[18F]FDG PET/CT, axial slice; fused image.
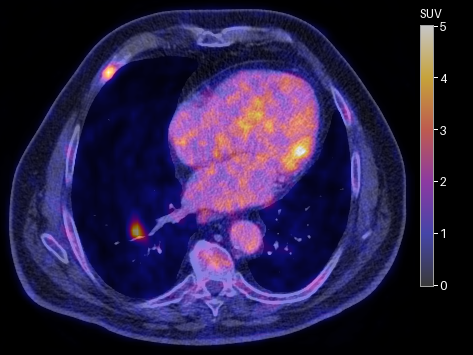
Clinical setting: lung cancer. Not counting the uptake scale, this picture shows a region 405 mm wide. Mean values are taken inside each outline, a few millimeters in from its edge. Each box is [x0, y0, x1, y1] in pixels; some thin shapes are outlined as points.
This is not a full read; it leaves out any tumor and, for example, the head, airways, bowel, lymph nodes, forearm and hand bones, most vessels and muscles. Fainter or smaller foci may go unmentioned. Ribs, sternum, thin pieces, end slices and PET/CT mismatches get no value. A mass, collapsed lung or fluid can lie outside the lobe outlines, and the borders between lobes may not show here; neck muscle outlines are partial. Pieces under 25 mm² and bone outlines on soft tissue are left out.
Chest.
On this slice:
Left lower lobe: [248, 183, 349, 292]; SUVmean 0.6
Right lower lobe: [73, 159, 195, 296]; SUVmean 0.5
Right middle lobe: [76, 57, 195, 176]; SUVmean 0.4
Left upper lobe: [295, 113, 349, 187]; SUVmean 0.4
Myocardium: outline 290,76 308,82 314,89 320,105 320,127 308,164 292,178 278,182 276,177 298,156 309,133 312,108 305,89 300,85 285,87 274,97 254,132 235,139 232,136 262,93; SUVmean 2.9
Left atrium: [188, 156, 274, 210]; SUVmean 2.1
Right atrium: [167, 99, 223, 164]; SUVmean 2.0
Left ventricle: [232, 86, 311, 178]; SUVmean 2.4
Right ventricle: [204, 68, 289, 136]; SUVmean 2.0
Aorta: [230, 220, 261, 253]; SUVmean 2.2
Left deep back muscles: [221, 302, 266, 319]; SUVmean 0.9
Right deep back muscles: [159, 303, 207, 324]; SUVmean 0.8
Right scapula: [41, 234, 67, 262]; SUVmean 1.1
Sternum: [197, 31, 230, 46]
Vertebrae (parts of two levels): [191, 242, 236, 300] and [205, 299, 222, 315]; SUVmean 1.6
Right ribs: [101, 57, 124, 81] and [65, 126, 78, 181] and outline 64,213 74,223 84,262 95,281 85,272 71,247 65,228 and outline 191,274 194,283 180,300 157,306 144,306 145,302 171,291
Left ribs: [332, 88, 351, 127] and [352, 154, 358, 196] and outline 338,251 337,261 328,276 311,295 297,301 270,303 249,298 235,284 238,273 249,285 264,293 297,293 318,278
A focus of increased uptake lies in the right lung field, in or next to the right lower lobe, at [132, 226, 140, 236]; peak SUV 4.8 in this picture.